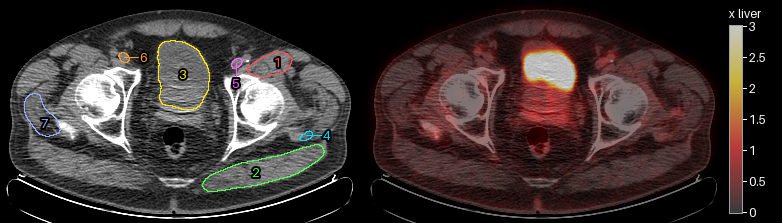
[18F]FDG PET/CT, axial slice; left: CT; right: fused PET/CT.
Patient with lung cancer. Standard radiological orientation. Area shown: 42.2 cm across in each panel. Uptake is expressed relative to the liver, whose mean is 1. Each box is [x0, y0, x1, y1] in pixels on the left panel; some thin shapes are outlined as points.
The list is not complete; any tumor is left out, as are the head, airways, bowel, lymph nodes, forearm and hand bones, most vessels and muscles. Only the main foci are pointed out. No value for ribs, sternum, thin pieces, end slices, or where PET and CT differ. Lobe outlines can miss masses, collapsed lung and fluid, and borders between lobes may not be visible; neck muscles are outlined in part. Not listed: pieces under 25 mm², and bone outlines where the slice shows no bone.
Pelvis.
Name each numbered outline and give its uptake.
1: left iliopsoas, mean uptake 0.3 times the liver's
2: left gluteus maximus, mean uptake 0.2 times the liver's
3: urinary bladder, peak above 3 times the liver's mean, the top of the scale
4: left gluteus medius
5: left external iliac or femoral vein
6: right external iliac or femoral vein
7: right gluteus medius, mean uptake 0.3 times the liver's
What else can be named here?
Left external iliac or femoral artery: [242, 54, 250, 62]
Right external iliac or femoral artery: [109, 49, 117, 55]
Right gluteus maximus: [31, 140, 148, 188]; mean uptake 0.2 times the liver's
Left gluteus minimus: [289, 85, 306, 123]
Right gluteus minimus: [50, 87, 62, 118]
Right iliopsoas: [69, 46, 108, 68]; mean uptake 0.3 times the liver's
Left hip bone around the acetabulum: [223, 74, 276, 159]; mean uptake 0.2 times the liver's
Right hip bone around the acetabulum: [86, 68, 139, 150]; mean uptake 0.3 times the liver's
Coccyx or lowest sacrum: [173, 179, 182, 186]
Left femur: [241, 81, 283, 125]; mean uptake 0.1 times the liver's
Right femur: [74, 73, 119, 118] and [59, 122, 74, 136]; mean uptake 0.1 times the liver's
On PET there is increased uptake at [160, 51, 211, 89], in or next to the urinary bladder (peak above 3 times the liver's mean, the top of the scale).